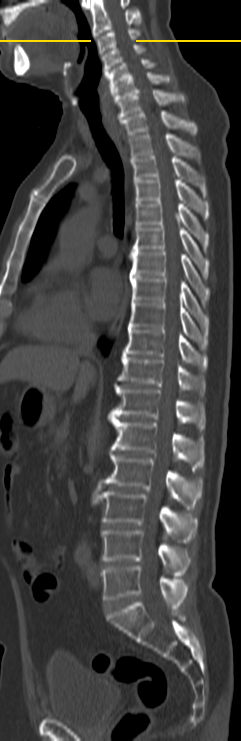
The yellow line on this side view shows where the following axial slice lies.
The line crosses the C3 vertebral body.
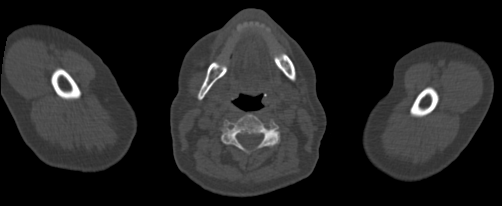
Axial CT, bone window.
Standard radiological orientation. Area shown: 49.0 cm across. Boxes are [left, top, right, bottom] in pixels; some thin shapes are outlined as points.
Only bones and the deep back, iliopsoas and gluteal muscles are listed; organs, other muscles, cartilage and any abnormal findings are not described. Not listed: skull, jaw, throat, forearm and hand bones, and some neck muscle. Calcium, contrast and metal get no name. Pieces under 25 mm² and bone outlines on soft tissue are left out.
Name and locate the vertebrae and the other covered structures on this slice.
Labeled structures:
C3 vertebra: [221, 115, 279, 153]
Left humerus: [410, 87, 438, 117]
Right humerus: [51, 68, 80, 100]